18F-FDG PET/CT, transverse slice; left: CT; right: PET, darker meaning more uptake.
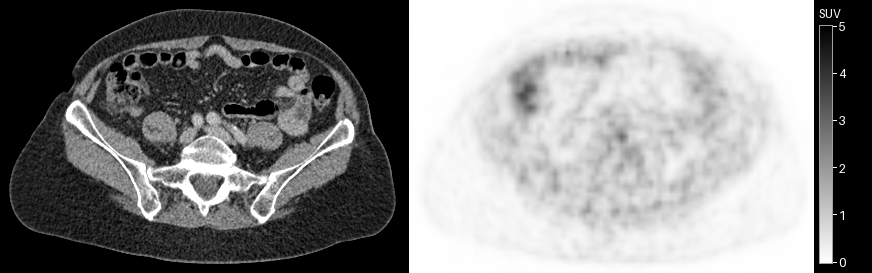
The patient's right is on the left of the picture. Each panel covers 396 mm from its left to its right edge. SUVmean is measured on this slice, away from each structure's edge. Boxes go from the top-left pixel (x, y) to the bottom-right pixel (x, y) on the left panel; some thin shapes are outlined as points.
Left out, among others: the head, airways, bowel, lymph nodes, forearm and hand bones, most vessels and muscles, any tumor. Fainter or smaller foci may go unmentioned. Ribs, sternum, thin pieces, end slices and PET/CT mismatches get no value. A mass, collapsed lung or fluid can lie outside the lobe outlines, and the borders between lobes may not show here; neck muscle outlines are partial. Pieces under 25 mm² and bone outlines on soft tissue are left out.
The slice passes through the pelvis.
Structures:
Left iliac artery: outline (210, 112) (217, 113) (222, 120) (228, 121) (240, 129) (248, 140) (246, 143) (239, 143) (233, 133) (221, 123) (210, 123) (207, 120) (207, 115)
Right iliac artery: (192, 113) to (203, 126)
Left iliac vein: (205, 124) to (235, 145)
Right common iliac vein: (179, 127) to (195, 143)
Left deep back muscles: (210, 201) to (248, 228); SUVmean 1.0
Right deep back muscles: (162, 198) to (198, 225); SUVmean 1.1
Right gluteus maximus: (107, 193) to (135, 211)
Left gluteus medius: outline (342, 146) (348, 146) (349, 157) (337, 176) (294, 202) (284, 205) (279, 202) (282, 192) (307, 167); SUVmean 0.8
Right gluteus medius: (64, 129) to (135, 197); SUVmean 0.8
Left iliacus: outline (330, 126) (328, 136) (308, 156) (289, 165) (272, 168) (272, 164) (290, 147) (309, 140); SUVmean 0.8
Left psoas: (247, 123) to (280, 148); SUVmean 1.1
Right psoas: (144, 113) to (175, 142); SUVmean 0.8
Right iliacus: outline (95, 117) (134, 140) (146, 159) (130, 156) (113, 145) (99, 131); SUVmean 0.8
Left ilium: outline (344, 118) (348, 118) (354, 127) (351, 142) (322, 152) (302, 166) (281, 187) (268, 219) (259, 223) (250, 207) (267, 185) (270, 173) (288, 169) (308, 158); SUVmean 0.9
Right ilium: outline (75, 100) (84, 104) (98, 132) (108, 143) (125, 157) (144, 164) (148, 182) (157, 192) (160, 203) (152, 220) (142, 214) (138, 193) (122, 164) (65, 116) (68, 106); SUVmean 1.0
Sacrum: outline (185, 157) (204, 163) (232, 163) (245, 172) (259, 177) (263, 175) (266, 182) (260, 185) (252, 183) (246, 191) (230, 189) (228, 199) (210, 205) (204, 216) (198, 204) (184, 196) (178, 186) (150, 180) (147, 174) (149, 167) (175, 166); SUVmean 1.0
Vertebra: (184, 135) to (235, 160); SUVmean 1.6